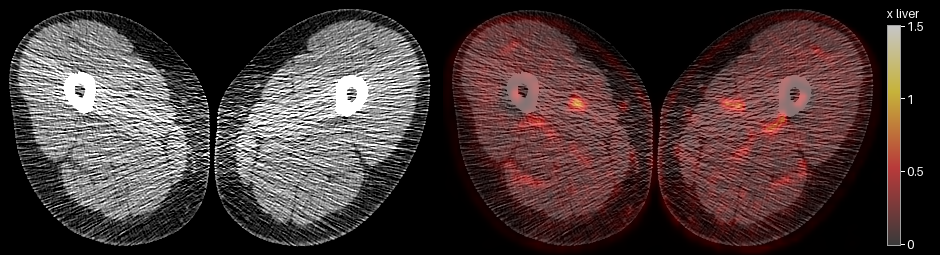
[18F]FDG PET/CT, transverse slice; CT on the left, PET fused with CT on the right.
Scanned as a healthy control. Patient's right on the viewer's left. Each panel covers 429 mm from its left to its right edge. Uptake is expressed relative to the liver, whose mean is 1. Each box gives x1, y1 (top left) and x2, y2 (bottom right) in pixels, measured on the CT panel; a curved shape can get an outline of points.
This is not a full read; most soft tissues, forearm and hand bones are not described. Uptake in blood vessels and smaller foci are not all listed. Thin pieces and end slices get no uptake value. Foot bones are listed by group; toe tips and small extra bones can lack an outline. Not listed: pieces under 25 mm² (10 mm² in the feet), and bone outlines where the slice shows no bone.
Thighs.
[{"structure": "left femur", "location": "x1=334 y1=75 x2=368 y2=116", "uptake": "mean uptake 0.2 times the liver's"}, {"structure": "right femur", "location": "x1=63 y1=72 x2=96 y2=113", "uptake": "mean uptake 0.2 times the liver's"}]